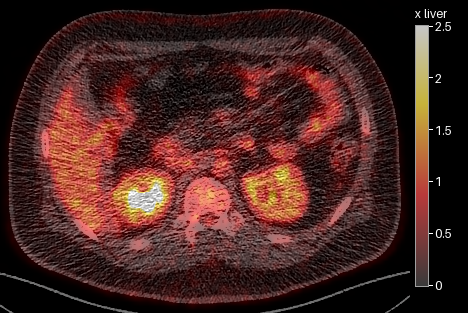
FDG PET/CT, axial slice; PET fused with CT.
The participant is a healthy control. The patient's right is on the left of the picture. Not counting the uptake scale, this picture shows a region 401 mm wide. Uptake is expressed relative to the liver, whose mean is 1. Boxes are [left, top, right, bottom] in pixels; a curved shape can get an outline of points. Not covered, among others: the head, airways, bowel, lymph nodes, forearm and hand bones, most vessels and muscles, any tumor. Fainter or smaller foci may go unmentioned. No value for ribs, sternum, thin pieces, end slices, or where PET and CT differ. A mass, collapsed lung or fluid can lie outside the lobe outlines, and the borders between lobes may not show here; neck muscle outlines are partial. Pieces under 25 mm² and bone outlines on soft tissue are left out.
Abdominal level.
The left kidney is at [241, 164, 307, 220], mean uptake 1.3 times the liver's. Right kidney [115, 172, 174, 226]: above 2.5 times the liver's mean, the top of the scale. Liver, [47, 64, 123, 235], here 0.9 times the whole liver's mean. Pancreas [173, 116, 206, 144]: mean uptake 0.3 times the liver's. Spleen at [334, 179, 346, 192]. The aorta is at [212, 156, 230, 177], mean uptake 0.9 times the liver's. Inferior vena cava, [164, 148, 194, 172], mean uptake 0.9 times the liver's. Left deep back muscles [217, 228, 294, 265]: mean uptake 0.2 times the liver's. Right deep back muscles [123, 233, 206, 269]: mean uptake 0.2 times the liver's. The vertebra is at [184, 177, 234, 242], mean uptake 0.9 times the liver's. Right ribs at [43, 131, 48, 155] and [174, 215, 185, 226] and [74, 220, 96, 239] and [131, 240, 148, 249]. Left ribs: [361, 109, 368, 132] and [331, 197, 350, 222] and [231, 213, 243, 222] and [267, 234, 288, 242].
On PET there is increased uptake at [128, 181, 163, 213], in or next to the right kidney (peak above 2.5 times the liver's mean, the top of the scale).